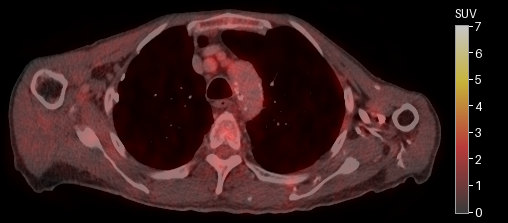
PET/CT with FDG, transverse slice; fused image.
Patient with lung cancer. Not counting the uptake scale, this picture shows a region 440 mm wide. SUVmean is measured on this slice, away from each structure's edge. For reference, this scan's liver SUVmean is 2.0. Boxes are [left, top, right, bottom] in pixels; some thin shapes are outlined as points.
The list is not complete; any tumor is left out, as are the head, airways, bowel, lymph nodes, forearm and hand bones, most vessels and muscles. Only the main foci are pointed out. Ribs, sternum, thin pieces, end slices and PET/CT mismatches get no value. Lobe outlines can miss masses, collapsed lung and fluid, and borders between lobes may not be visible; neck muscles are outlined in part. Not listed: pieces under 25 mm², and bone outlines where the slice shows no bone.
Chest.
Outlined structures:
Lower lobe of the left lung: [255, 153, 312, 172]
Upper lobe of the left lung: [223, 29, 343, 160]; mean SUV 0.4, well below the liver
Upper lobe of the right lung: [113, 29, 212, 168] and [200, 38, 205, 44]; mean SUV 0.4, well below the liver
Aorta: [230, 62, 262, 114]; mean SUV 1.2, below the liver
Left paraspinal muscles: [227, 170, 256, 194]; mean SUV 0.9
Right paraspinal muscles: [187, 167, 216, 194]; mean SUV 0.9
Left humerus: [392, 103, 418, 131]; mean SUV 0.5
Right humerus: [30, 68, 67, 109]; mean SUV 0.5
Left scapula: outline 349,157 358,161 355,169 329,178 308,195 295,199 290,197 294,192 304,194 309,191 333,174
Right scapula: outline 82,125 92,130 117,168 132,181 142,184 147,192 129,182 97,148 86,145 80,139 76,126; mean SUV 1.2
Sternum: [196, 13, 264, 30]
Vertebra: [210, 113, 240, 149] and outline 209,155 220,159 232,156 240,158 239,163 235,164 223,178 220,192 217,192 218,172 207,161; mean SUV 1.9
Right ribs: [136, 25, 165, 52] and [104, 89, 115, 114] and [112, 133, 125, 157] and [153, 164, 190, 177]
Left ribs: [292, 22, 322, 54] and [344, 89, 353, 112] and [332, 132, 345, 155] and outline 248,163 266,173 284,176 302,175 305,178 292,183 262,179